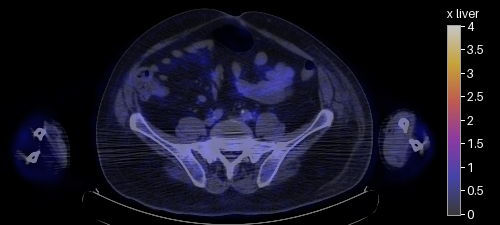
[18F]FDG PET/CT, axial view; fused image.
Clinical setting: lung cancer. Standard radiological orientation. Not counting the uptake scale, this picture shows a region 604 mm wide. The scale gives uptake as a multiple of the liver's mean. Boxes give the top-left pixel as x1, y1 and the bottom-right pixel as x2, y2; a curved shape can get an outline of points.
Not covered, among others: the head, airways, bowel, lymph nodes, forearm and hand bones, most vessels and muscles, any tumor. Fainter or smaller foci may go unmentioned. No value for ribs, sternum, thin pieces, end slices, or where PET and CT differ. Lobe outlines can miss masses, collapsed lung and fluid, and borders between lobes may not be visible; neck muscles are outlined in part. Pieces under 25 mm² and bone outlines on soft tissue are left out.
The slice passes through the pelvis.
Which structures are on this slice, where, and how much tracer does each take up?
Left iliac artery at x1=240 y1=110 x2=251 y2=120. Right iliac artery at x1=213 y1=109 x2=222 y2=118. Left iliac vein at x1=231 y1=116 x2=243 y2=121. Right common iliac vein: x1=205 y1=118 x2=213 y2=125. The left deep back muscles are at x1=235 y1=167 x2=254 y2=191, mean uptake 0.3 times the liver's. Right deep back muscles, x1=207 y1=164 x2=225 y2=191, mean uptake 0.3 times the liver's. Left gluteus maximus at x1=278 y1=169 x2=295 y2=178. Right gluteus maximus: x1=165 y1=166 x2=184 y2=179. The left gluteus medius is at outline 321,129 325,130 323,136 298,162 290,166 283,165 286,157 300,143, mean uptake 0.3 times the liver's. Right gluteus medius: outline 139,136 163,148 177,160 181,168 178,168 166,157 152,149. The left iliopsoas is at x1=255 y1=113 x2=307 y2=140, mean uptake 0.3 times the liver's. Right iliopsoas, x1=153 y1=118 x2=203 y2=142, mean uptake 0.3 times the liver's. The left ilium is at outline 322,110 328,110 332,114 329,125 312,132 289,149 268,184 259,186 257,179 260,167 272,153 276,144 299,136 310,127, mean uptake 0.5 times the liver's. Right ilium, outline 136,113 162,139 173,144 188,145 189,151 203,170 204,186 196,185 178,159 166,148 131,127 130,118, mean uptake 0.5 times the liver's. Sacrum x1=189 y1=137 x2=275 y2=174: mean uptake 0.5 times the liver's.